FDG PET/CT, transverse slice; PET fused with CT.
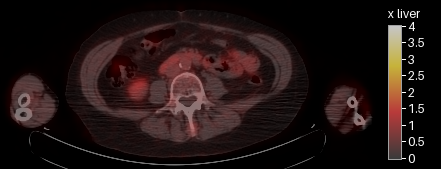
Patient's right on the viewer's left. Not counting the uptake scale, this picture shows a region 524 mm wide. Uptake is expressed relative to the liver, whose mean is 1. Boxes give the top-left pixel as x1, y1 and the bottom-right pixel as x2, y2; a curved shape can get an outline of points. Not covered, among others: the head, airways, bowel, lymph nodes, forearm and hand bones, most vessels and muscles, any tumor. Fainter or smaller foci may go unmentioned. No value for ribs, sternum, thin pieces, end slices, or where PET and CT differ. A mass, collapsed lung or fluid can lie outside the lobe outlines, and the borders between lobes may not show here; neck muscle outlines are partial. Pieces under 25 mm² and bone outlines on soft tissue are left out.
The slice passes through the abdomen.
Right kidney x1=129 y1=82 x2=147 y2=98: mean uptake 1.0 times the liver's. The aorta is at x1=179 y1=58 x2=191 y2=68. The inferior vena cava is at x1=166 y1=64 x2=180 y2=76. The left deep back muscles are at x1=196 y1=108 x2=237 y2=138, mean uptake 0.3 times the liver's. Right deep back muscles, x1=142 y1=116 x2=187 y2=140, mean uptake 0.3 times the liver's. Left psoas x1=205 y1=76 x2=224 y2=98: mean uptake 0.2 times the liver's. Right psoas, x1=150 y1=80 x2=166 y2=103, mean uptake 0.3 times the liver's. The vertebra is at outline 184,73 192,74 200,81 205,98 212,104 207,106 201,103 199,108 193,110 192,131 183,109 179,109 175,114 169,109 156,112 169,102 173,80, mean uptake 0.5 times the liver's.